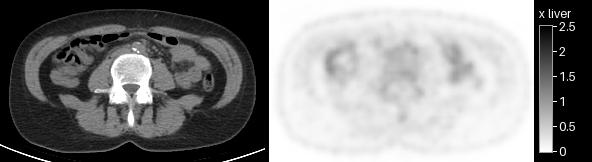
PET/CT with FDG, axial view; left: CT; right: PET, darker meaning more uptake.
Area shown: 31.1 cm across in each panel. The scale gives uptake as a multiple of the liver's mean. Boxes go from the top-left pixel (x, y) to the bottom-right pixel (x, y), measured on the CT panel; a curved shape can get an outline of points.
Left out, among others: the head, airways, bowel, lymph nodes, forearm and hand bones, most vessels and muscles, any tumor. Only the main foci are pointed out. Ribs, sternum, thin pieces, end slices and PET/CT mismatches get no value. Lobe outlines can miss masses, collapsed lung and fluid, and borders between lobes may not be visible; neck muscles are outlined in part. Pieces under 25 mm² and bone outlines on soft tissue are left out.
Abdomen.
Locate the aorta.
At (134, 43) to (142, 51).
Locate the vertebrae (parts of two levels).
At (95, 54) to (154, 102) and (116, 94) to (126, 102) and (136, 95) to (145, 102) and (128, 112) to (132, 124).
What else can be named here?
Left paraspinal muscles: (137, 102) to (181, 136); about 0.2 x liver
Right paraspinal muscles: (77, 102) to (125, 135); about 0.3 x liver
Right psoas muscle: (88, 60) to (109, 89); about 0.3 x liver
Left psoas muscle: (153, 61) to (172, 89); about 0.3 x liver